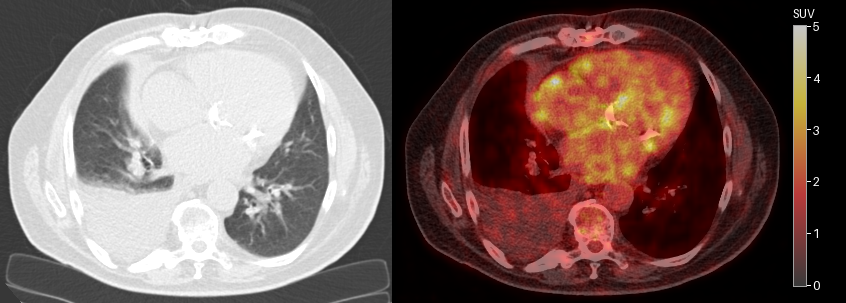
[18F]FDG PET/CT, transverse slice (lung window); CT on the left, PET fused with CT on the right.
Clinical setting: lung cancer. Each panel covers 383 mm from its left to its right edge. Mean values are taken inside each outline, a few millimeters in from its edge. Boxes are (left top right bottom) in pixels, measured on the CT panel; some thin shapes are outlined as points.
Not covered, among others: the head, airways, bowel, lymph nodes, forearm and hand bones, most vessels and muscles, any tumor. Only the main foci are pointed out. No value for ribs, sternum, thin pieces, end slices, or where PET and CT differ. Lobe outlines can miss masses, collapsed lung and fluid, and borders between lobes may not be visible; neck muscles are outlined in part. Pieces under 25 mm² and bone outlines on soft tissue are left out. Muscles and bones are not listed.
Thoracic level.
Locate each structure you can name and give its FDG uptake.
[{"structure": "left lower lobe", "location": "(224 167 328 257)", "uptake": "SUVmean about 0.6"}, {"structure": "right middle lobe", "location": "(73 66 172 189) and (145 150 161 168) and (141 157 149 169)", "uptake": "SUVmean about 0.5"}, {"structure": "left upper lobe", "location": "(261 76 328 169)", "uptake": "SUVmean about 0.6"}, {"structure": "myocardium", "location": "outline 270,63 280,64 291,73 297,92 296,114 274,148 263,154 253,154 250,150 269,138 283,119 287,106 284,81 272,72 263,74 249,86 242,99 217,108 216,103 244,73", "uptake": "SUVmean about 2.3"}, {"structure": "left atrium", "location": "(169 127 248 179)", "uptake": "SUVmean about 2.3"}, {"structure": "right atrium", "location": "(143 76 202 131)", "uptake": "SUVmean about 2.4"}, {"structure": "left ventricle", "location": "(213 73 286 149)", "uptake": "SUVmean about 2.5"}, {"structure": "right ventricle", "location": "(183 49 271 106)", "uptake": "SUVmean about 2.2"}, {"structure": "aorta", "location": "(207 181 237 211)", "uptake": "SUVmean about 1.7"}]